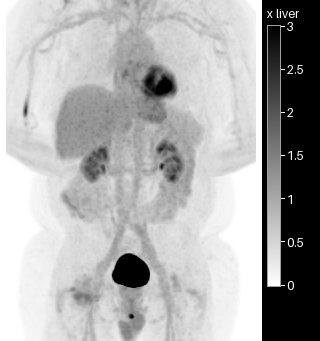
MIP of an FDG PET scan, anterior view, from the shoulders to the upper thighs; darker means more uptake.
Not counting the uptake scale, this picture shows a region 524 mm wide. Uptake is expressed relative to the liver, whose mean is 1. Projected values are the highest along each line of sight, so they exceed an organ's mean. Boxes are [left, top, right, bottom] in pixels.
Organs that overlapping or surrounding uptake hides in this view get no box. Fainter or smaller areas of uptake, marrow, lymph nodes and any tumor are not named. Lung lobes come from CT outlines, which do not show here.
From top to bottom:
- Heart: [111, 60, 177, 111]; peak above 3 times the liver's mean, the top of the scale
- Liver: [54, 85, 148, 169]; projected value about 1.2 x the liver's mean
- Left kidney: [152, 136, 187, 185]; peak uptake 2.7 times the liver's mean
- Right kidney: [77, 145, 111, 186]; peak uptake 2.3 times the liver's mean
- Urinary bladder: [110, 252, 150, 288]; peak above 3 times the liver's mean, the top of the scale
Further increased uptake at [128, 313, 134, 319] (peak above 3 times the liver's mean, the top of the scale) lies outside the named organs, though on this projection it may overlap them.